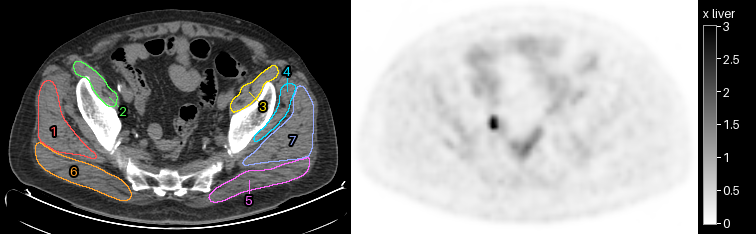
PET/CT with FDG, axial view; left: CT; right: PET, darker meaning more uptake.
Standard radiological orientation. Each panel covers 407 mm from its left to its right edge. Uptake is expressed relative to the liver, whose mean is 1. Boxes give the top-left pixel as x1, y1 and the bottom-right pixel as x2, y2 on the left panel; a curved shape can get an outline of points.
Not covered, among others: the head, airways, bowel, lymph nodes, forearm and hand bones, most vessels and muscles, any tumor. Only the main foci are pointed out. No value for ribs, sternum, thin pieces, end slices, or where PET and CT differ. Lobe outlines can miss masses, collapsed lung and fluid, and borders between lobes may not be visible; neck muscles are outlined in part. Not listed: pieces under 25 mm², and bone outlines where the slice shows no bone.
Pelvis.
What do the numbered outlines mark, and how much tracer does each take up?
1: right gluteus medius, mean uptake 0.3 times the liver's
2: right iliopsoas, mean uptake 0.3 times the liver's
3: left iliopsoas, mean uptake 0.3 times the liver's
4: left gluteus minimus, mean uptake 0.3 times the liver's
5: left gluteus maximus, mean uptake 0.3 times the liver's
6: right gluteus maximus, mean uptake 0.3 times the liver's
7: left gluteus medius, mean uptake 0.3 times the liver's
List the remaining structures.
Left external iliac artery: x1=227 y1=89 x2=233 y2=98
Right external iliac artery: x1=117 y1=83 x2=124 y2=91
Left external iliac vein: x1=217 y1=94 x2=228 y2=109
Right external iliac vein: x1=122 y1=88 x2=132 y2=102
Right gluteus minimus: outline 61,75 70,82 75,107 91,130 94,136 92,141 81,134 67,114 58,84; mean uptake 0.4 times the liver's
Left ilium: x1=228 y1=83 x2=275 y2=154 and x1=215 y1=163 x2=221 y2=170; mean uptake 0.4 times the liver's
Right ilium: x1=76 y1=77 x2=119 y2=154; mean uptake 0.6 times the liver's
Sacrum: x1=127 y1=162 x2=215 y2=195; mean uptake 0.5 times the liver's
Further areas of uptake in the abdomen or pelvis: x1=139 y1=118 x2=146 y2=128; peak above 3 times the liver's mean, the top of the scale.